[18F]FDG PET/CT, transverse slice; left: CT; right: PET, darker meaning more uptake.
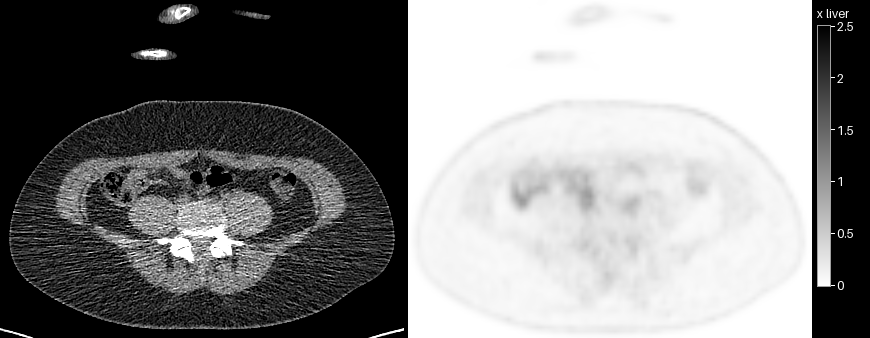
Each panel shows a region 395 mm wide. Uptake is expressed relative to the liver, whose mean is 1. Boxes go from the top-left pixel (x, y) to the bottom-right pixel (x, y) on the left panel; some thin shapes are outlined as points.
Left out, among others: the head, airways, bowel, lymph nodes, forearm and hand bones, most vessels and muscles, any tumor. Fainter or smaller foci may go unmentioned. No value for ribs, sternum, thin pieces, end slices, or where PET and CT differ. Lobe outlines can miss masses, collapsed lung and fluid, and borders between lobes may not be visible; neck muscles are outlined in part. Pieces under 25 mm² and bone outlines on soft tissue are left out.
Abdominal level.
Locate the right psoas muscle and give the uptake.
At (129, 196) to (175, 233); about 0.2 x liver.
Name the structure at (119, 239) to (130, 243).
Right iliac bone.
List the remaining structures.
Left psoas muscle: (225, 193) to (268, 233); about 0.3 x liver
Right common iliac artery: (180, 193) to (188, 200)
Vertebrae (parts of two levels): outline (214, 227) (222, 227) (221, 232) (226, 238) (241, 244) (231, 244) (230, 253) (226, 253) (219, 246) (209, 247) (216, 240) (215, 235) (202, 237) (185, 233) (185, 230) (205, 231) and (159, 238) to (190, 253) and (176, 247) to (193, 261) and (213, 248) to (222, 257)
Right paraspinal muscles: (136, 251) to (196, 290); about 0.2 x liver
Right common iliac vein: (176, 198) to (185, 207)
Left common iliac artery: (222, 194) to (228, 201)
Left common iliac vein: (214, 201) to (222, 206)
Left paraspinal muscles: (209, 251) to (268, 292); about 0.2 x liver